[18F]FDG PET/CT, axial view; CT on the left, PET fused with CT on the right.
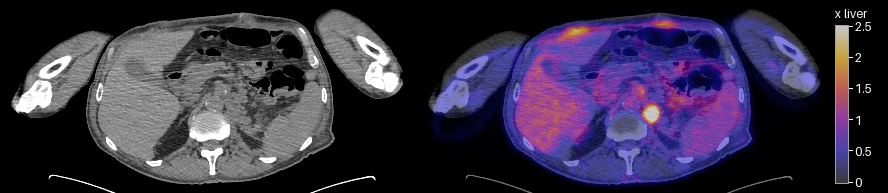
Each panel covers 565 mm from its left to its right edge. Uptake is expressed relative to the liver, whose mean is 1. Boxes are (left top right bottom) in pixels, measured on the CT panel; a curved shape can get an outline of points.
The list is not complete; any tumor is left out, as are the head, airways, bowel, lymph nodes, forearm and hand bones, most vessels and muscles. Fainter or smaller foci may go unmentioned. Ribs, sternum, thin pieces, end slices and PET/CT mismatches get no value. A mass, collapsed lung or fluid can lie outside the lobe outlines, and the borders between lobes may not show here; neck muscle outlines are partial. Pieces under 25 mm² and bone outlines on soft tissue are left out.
The slice passes through the abdomen.
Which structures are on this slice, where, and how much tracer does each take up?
Anatomy and uptake:
- Right adrenal gland: (180 101 191 113)
- Gallbladder: (126 61 147 79); mean uptake 0.7 times the liver's
- Liver: (98 31 194 159); mean uptake on this slice 1.0 times the whole liver's mean
- Pancreas: outline 220,62 229,63 234,71 246,81 244,86 246,101 240,102 237,99 239,89 232,85 225,71 206,78 200,84 192,83 190,79 197,69 207,64; mean uptake 0.7 times the liver's
- Spleen: (260 84 319 155); mean uptake 0.9 times the liver's
- Stomach: (187 62 200 71)
- Aorta: (205 93 223 110); mean uptake 0.9 times the liver's
- Inferior vena cava: (182 91 198 102); mean uptake 1.0 times the liver's
- Portal and splenic vein: (215 74 226 77)
- Left deep back muscles: (217 151 261 175); mean uptake 0.4 times the liver's
- Right deep back muscles: (163 155 207 176); mean uptake 0.4 times the liver's
- Left psoas: (232 132 237 138)
- Right psoas: (187 139 191 143)
- Left humerus: (370 78 383 89)
- Vertebra: (191 123 228 141) and (201 148 221 174); mean uptake 0.4 times the liver's
- Right ribs: (96 84 102 100) and (106 137 115 150) and (147 160 161 165)
- Left ribs: (311 56 317 66) and (322 88 325 101) and (300 137 311 150) and (260 157 275 162)
There is increased uptake outside the named organs at (227 106 241 122) (peak above 2.5 times the liver's mean, the top of the scale).